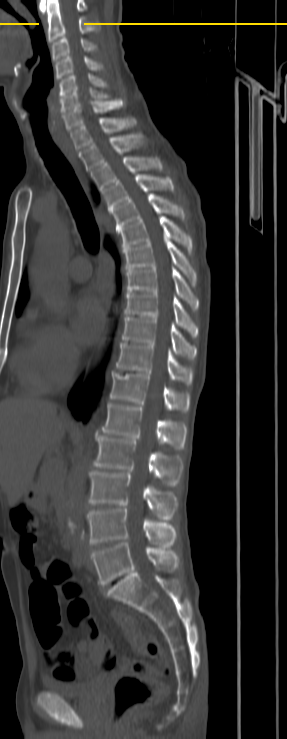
The yellow line on this side view shows where the following axial slice lies.
The line runs through the body of C2.
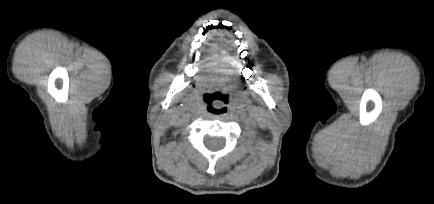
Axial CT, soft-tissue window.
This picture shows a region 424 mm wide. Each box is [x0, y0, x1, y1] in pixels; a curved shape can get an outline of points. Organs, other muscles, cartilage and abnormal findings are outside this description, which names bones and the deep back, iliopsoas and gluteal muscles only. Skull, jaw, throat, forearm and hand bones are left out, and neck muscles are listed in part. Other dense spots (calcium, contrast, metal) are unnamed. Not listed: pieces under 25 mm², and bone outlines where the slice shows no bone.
Anatomy:
- C2 vertebra: [191, 119, 240, 173]
- Left humerus: [360, 88, 381, 124]
- Right humerus: [48, 66, 68, 101]